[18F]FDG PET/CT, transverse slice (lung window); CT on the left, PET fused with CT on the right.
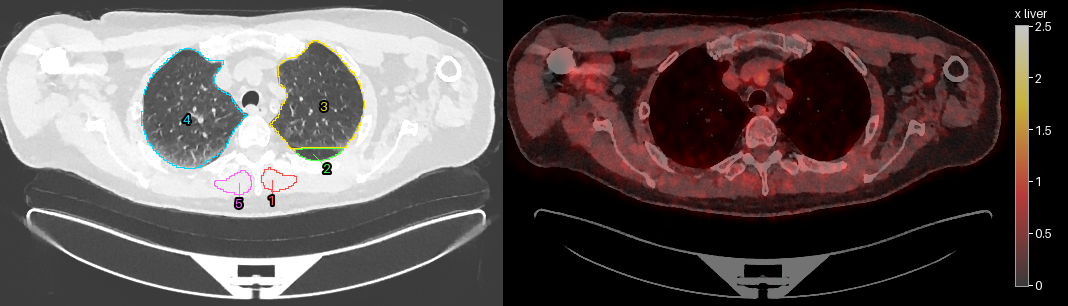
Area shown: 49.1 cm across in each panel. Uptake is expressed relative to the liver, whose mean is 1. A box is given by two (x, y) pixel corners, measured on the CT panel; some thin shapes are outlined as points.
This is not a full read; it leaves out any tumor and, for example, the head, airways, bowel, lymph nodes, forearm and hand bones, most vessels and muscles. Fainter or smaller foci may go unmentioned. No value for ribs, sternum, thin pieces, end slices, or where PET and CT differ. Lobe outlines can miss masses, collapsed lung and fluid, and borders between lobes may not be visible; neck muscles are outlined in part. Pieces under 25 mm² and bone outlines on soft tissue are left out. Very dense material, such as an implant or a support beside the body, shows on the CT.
Chest.
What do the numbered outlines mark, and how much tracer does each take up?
1: left paraspinal muscles, about 0.5 x liver
2: lower lobe of the left lung
3: upper lobe of the left lung, about 0.1 x liver
4: upper lobe of the right lung, about 0.2 x liver
5: right paraspinal muscles, about 0.6 x liver
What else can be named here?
Lower lobe of the right lung: (204, 154)-(220, 165)
Left humerus: (437, 55)-(461, 82); about 0.1 x liver
Right humerus: (40, 46)-(66, 73); about 0.2 x liver
Left scapula: outline (405, 120) (417, 125) (417, 134) (413, 137) (405, 134) (397, 148) (380, 168) (371, 173) (363, 182) (358, 182) (359, 175) (369, 174) (393, 150)
Right scapula: outline (96, 120) (100, 120) (102, 121) (103, 125) (105, 126) (106, 139) (108, 140) (109, 148) (111, 149) (112, 153) (114, 154) (116, 157) (119, 158) (120, 162) (122, 163) (127, 169) (129, 169) (129, 170) (132, 172) (134, 172) (135, 174) (139, 174) (140, 176) (142, 177) (147, 183) (148, 183) (148, 185) (146, 186) (143, 186) (141, 185) (140, 181) (138, 180) (138, 178) (137, 177) (133, 176) (133, 175) (131, 173) (129, 173) (129, 172) (127, 171) (122, 165) (120, 165) (120, 163) (118, 162) (118, 161) (112, 156) (112, 154) (110, 153) (109, 151) (109, 148) (107, 147) (106, 138) (104, 137) (104, 135) (102, 133) (101, 133) (100, 131) (93, 131) (92, 133) (92, 132) (90, 131) (88, 128) (87, 128) (87, 121) (95, 121)
Sternum: (224, 29)-(279, 50)
Vertebrae (parts of two levels): (238, 117)-(269, 148) and (262, 152)-(272, 160) and (218, 154)-(246, 179) and (272, 160)-(291, 174) and (250, 164)-(261, 196); about 0.5 x liver
Right ribs: (201, 38)-(224, 59) and (152, 50)-(171, 71) and (132, 101)-(142, 117) and (137, 139)-(161, 169) and (206, 150)-(236, 172)
Left ribs: (278, 34)-(304, 54) and (335, 46)-(357, 71) and (360, 115)-(371, 142) and (284, 155)-(340, 172)